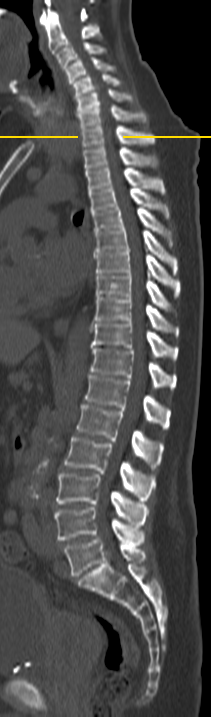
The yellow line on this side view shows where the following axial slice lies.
Level: T1.
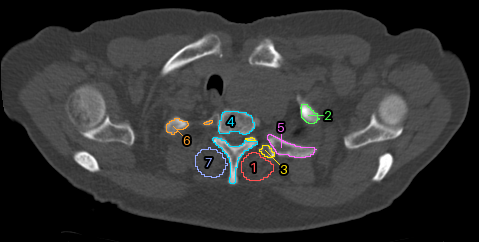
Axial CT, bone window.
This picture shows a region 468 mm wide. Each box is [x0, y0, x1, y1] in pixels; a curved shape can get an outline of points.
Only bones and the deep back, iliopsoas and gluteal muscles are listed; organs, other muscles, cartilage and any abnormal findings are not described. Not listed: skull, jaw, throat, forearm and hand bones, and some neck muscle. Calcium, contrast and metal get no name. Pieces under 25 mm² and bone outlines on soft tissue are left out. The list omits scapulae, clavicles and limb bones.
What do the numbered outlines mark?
1: left deep back muscles
2: left 1st rib
3: T2 vertebra
4: T1 vertebra
5: left 2nd rib
6: right 1st rib
7: right deep back muscles